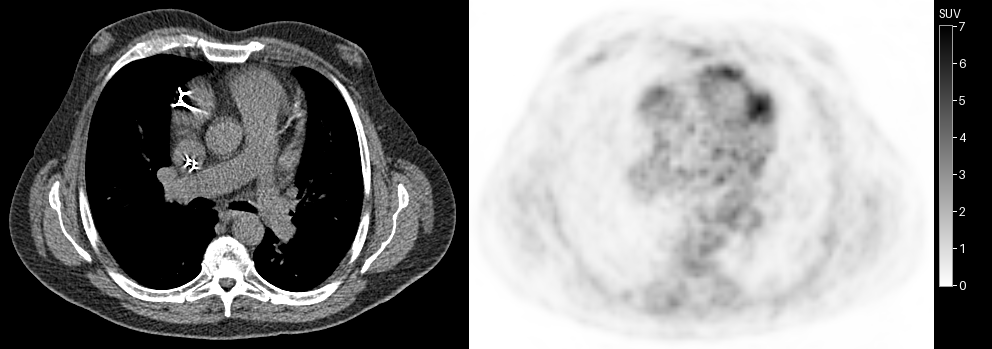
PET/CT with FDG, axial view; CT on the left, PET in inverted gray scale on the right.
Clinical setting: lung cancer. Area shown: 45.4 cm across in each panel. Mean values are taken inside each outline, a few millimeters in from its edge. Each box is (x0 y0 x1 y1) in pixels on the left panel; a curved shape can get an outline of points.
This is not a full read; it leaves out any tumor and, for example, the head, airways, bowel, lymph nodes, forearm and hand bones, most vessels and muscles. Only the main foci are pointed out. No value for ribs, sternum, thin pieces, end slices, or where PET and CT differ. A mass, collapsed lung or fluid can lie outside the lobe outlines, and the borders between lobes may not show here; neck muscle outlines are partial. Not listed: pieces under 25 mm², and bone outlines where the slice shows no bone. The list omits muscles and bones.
Chest.
Lower lobe of the left lung, (253 229 337 291), mean SUV 0.7. Lower lobe of the right lung (118 209 217 288): mean SUV 0.7. The middle lobe of the right lung is at (146 61 183 105) and (196 64 208 73). The upper lobe of the left lung is at (290 67 362 260), mean SUV 0.6. Upper lobe of the right lung (86 55 202 260): mean SUV 0.5. The right atrium is at (175 89 208 131), mean SUV 2.5. Right ventricle, (224 69 286 127), mean SUV 2.6. Aorta, (206 120 242 154) and (232 214 265 245), mean SUV 1.9. Pulmonary artery outline 260,124 272,124 275,148 272,180 288,215 289,227 285,233 276,233 256,207 254,177 220,193 194,196 172,193 173,181 197,174 212,164 239,154 246,145 247,128: mean SUV 2.2.